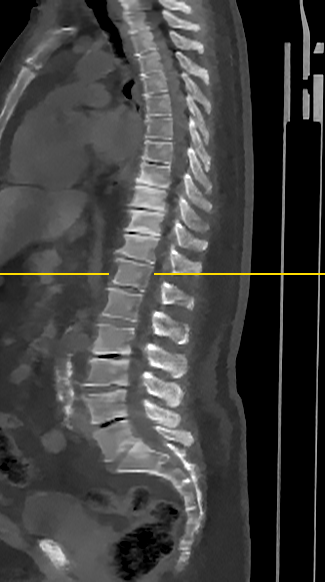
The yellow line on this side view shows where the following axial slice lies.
Level: T12.
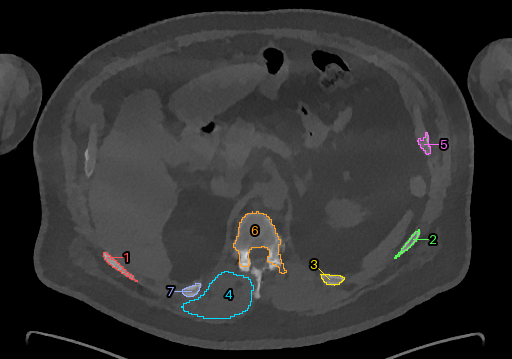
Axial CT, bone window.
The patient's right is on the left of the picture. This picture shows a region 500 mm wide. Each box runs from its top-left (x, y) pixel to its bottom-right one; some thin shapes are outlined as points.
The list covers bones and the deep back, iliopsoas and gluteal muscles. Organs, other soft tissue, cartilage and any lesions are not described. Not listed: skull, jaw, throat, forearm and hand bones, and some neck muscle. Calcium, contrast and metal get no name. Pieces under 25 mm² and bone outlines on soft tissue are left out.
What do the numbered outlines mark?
1: right 10th rib
2: left 10th rib
3: left 11th rib
4: right deep back muscles
5: left 9th rib
6: T12 vertebra
7: right 11th rib
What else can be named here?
Right 9th rib: (84, 146) to (94, 176)
Left deep back muscles: (268, 266) to (337, 310)